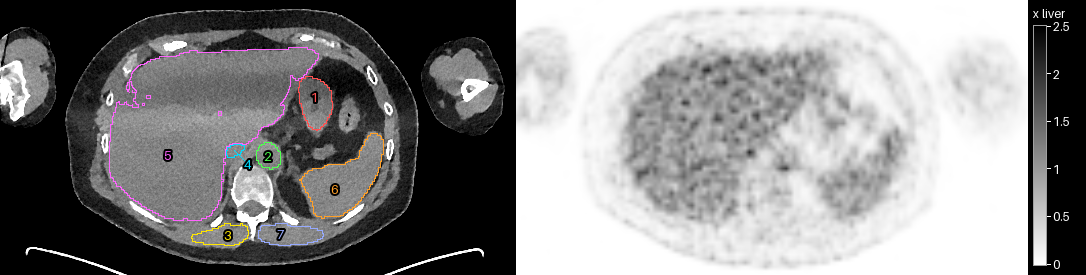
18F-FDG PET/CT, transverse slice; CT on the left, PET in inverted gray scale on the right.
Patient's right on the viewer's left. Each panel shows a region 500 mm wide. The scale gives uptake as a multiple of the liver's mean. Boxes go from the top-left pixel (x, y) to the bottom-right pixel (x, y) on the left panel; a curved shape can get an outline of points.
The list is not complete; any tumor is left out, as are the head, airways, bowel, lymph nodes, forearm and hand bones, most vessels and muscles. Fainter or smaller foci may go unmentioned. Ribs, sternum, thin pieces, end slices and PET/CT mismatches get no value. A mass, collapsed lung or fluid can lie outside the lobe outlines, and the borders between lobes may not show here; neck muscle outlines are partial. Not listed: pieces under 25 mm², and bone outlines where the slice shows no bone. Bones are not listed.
The slice passes through the abdomen.
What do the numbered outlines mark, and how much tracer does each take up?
1: stomach, mean uptake 0.7 times the liver's
2: aorta, mean uptake 0.8 times the liver's
3: right deep back muscles, mean uptake 0.3 times the liver's
4: inferior vena cava
5: liver, here 1.0 times the whole liver's mean
6: spleen, mean uptake 0.9 times the liver's
7: left deep back muscles, mean uptake 0.2 times the liver's
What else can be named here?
Left adrenal gland: (287, 155) to (297, 172)
Portal and splenic vein: (313, 151) to (326, 158)